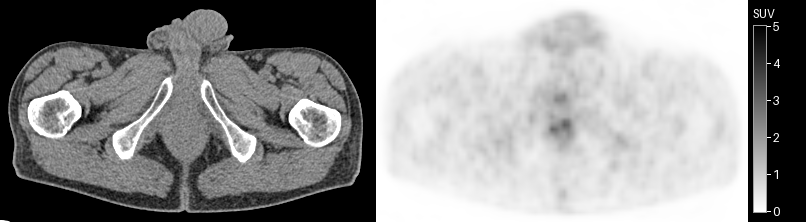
[18F]FDG PET/CT, axial slice; left: CT; right: PET, darker meaning more uptake.
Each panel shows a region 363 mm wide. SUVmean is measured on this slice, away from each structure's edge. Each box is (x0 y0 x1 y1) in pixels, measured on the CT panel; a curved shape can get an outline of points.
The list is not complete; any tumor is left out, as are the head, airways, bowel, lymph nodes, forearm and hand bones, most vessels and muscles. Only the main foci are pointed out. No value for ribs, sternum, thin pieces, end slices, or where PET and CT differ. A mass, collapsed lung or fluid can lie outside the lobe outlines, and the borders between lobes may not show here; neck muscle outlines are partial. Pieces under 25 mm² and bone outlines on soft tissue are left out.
Pelvis.
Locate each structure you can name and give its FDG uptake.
Left gluteus maximus, (202 150 332 197), SUVmean about 0.5. Right gluteus maximus, (32 138 168 194), SUVmean about 0.6. The left iliopsoas is at (282 84 299 102). The right iliopsoas is at (71 81 85 95). Left inferior pubic (ischiopubic) ramus and ischium, outline 203,80 212,86 225,117 255,138 255,148 244,162 234,156 228,138 203,100 200,94, SUVmean about 1.0. Right inferior pubic (ischiopubic) ramus and ischium, outline 166,78 172,78 172,91 139,133 132,156 122,159 112,145 112,135 142,117, SUVmean about 1.1. Left femur (289 99 340 147): SUVmean about 0.5. Right femur (27 90 80 138): SUVmean about 0.5.